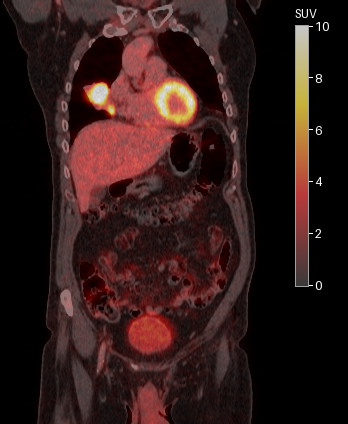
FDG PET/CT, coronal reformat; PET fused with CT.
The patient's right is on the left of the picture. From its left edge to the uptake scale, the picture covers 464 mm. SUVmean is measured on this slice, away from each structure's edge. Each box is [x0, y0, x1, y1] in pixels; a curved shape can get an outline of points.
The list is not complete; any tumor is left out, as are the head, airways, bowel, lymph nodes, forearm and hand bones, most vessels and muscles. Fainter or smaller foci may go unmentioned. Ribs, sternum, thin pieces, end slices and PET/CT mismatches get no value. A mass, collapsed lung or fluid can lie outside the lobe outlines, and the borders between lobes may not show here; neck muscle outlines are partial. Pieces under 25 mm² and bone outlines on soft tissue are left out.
The plane lies in the front part of the trunk.
Structures:
Urinary bladder: [128, 321, 169, 354]; peak SUV 4.4 in this picture
Gallbladder: [90, 186, 105, 205]; SUVmean 1.6, below the liver
Liver: [70, 120, 175, 211]; SUVmean 2.8
Right lower lobe: [79, 105, 107, 128] and [71, 135, 74, 142]; SUVmean 0.5, well below the liver
Right middle lobe: [70, 86, 84, 134] and [109, 75, 116, 80]
Left upper lobe: [159, 32, 222, 110]; SUVmean 0.5, well below the liver
Right upper lobe: [73, 38, 122, 87]; SUVmean 0.5, well below the liver
Stomach: [167, 131, 199, 175] and [124, 174, 160, 192]; SUVmean 0.6, well below the liver
Myocardium: [155, 77, 198, 127]; SUVmean 7.2, well above the liver
Right atrium: [105, 71, 133, 117]; SUVmean 2.4, similar to the liver
Left ventricle: [168, 83, 193, 121]; SUVmean 5.8, well above the liver
Right ventricle: [131, 69, 171, 127]; SUVmean 2.7, similar to the liver
Aorta: [122, 36, 152, 80]; SUVmean 2.3, below the liver
Right external iliac or femoral artery: [98, 343, 104, 365]
Portal and splenic vein: [115, 159, 121, 164]
Pulmonary artery: [145, 56, 164, 70]; SUVmean 2.2, below the liver
Right iliopsoas: [72, 313, 95, 355]; SUVmean 0.7
Right ilium: [60, 289, 71, 314]; SUVmean 1.3
Right pubic bone near the pubic tubercle: [131, 364, 136, 369]
Left clavicle: [148, 4, 171, 27]; SUVmean 0.8
Right clavicle: [117, 6, 136, 23]; SUVmean 1.1
Right ribs: [103, 24, 125, 37] and [89, 39, 94, 48] and [74, 62, 78, 70] and [65, 83, 70, 91] and [62, 101, 67, 112] and [62, 120, 67, 130] and [62, 141, 67, 153] and [65, 167, 69, 177] and [65, 189, 67, 196]
Left ribs: [169, 19, 187, 33] and [194, 38, 198, 46] and [208, 56, 213, 65] and [217, 73, 222, 83] and [222, 92, 226, 100] and [227, 105, 231, 115] and [230, 131, 235, 142] and [232, 161, 236, 177]
On PET there is increased uptake at [133, 323, 136, 324], [148, 326, 151, 329] and [161, 338, 163, 340], in or next to the urinary bladder (brightest of these: peak SUV 4.4 in this picture).
A focus of increased uptake lies in the chest, right of the midline, at [84, 83, 102, 106]; peak above SUV 10, the top of the scale.